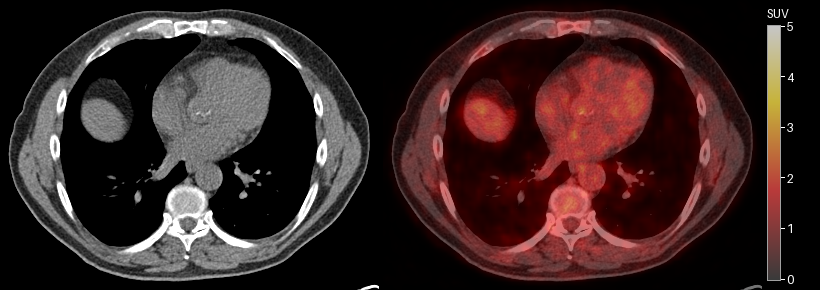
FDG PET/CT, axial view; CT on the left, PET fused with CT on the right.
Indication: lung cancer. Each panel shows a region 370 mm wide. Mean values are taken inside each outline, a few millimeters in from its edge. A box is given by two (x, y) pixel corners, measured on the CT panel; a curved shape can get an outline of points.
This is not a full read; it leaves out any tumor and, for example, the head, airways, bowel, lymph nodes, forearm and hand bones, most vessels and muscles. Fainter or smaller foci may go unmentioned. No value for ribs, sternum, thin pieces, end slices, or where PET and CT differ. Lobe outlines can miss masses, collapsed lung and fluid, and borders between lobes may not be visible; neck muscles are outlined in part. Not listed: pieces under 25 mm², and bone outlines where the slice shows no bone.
Level of the lung bases and upper abdomen.
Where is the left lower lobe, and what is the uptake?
At (211, 151)-(314, 238); SUVmean 0.5, well below the liver.
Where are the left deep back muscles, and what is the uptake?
At (192, 237)-(242, 262); SUVmean 1.1.
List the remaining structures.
Right ventricle: (177, 56)-(245, 95); SUVmean 1.4, below the liver
Left upper lobe: (232, 39)-(316, 159); SUVmean 0.4, well below the liver
Right middle lobe: outline (189, 34) (194, 34) (199, 41) (163, 74) (148, 97) (148, 116) (160, 142) (150, 147) (132, 144) (127, 133) (134, 122) (134, 106) (120, 83) (110, 76) (98, 76) (83, 88) (79, 109) (71, 113) (71, 124) (64, 127) (70, 94) (94, 60) (132, 40) (165, 40); SUVmean 0.4, well below the liver
Sternum: (173, 21)-(207, 35)
Right ribs: (86, 43)-(108, 62) and (57, 91)-(65, 113) and (50, 136)-(59, 159) and (58, 183)-(73, 218) and outline (166, 213) (170, 218) (170, 224) (166, 230) (148, 246) (129, 252) (127, 250) (129, 248) (146, 240) (159, 229)
Right lower lobe: (61, 111)-(185, 246); SUVmean 0.6, well below the liver
Left atrium: (171, 120)-(236, 161); SUVmean 1.6, below the liver
Left ribs: (270, 40)-(300, 69) and (314, 94)-(322, 116) and (317, 140)-(325, 165) and (289, 185)-(316, 232) and outline (208, 211) (211, 212) (212, 221) (221, 231) (250, 244) (238, 246) (218, 236) (206, 222) (205, 218)
Right atrium: (149, 83)-(185, 135); SUVmean 1.4, below the liver
Aorta: (195, 163)-(222, 190); SUVmean 1.7, similar to the liver
Myocardium: outline (244, 68) (260, 68) (270, 76) (273, 101) (270, 113) (259, 129) (245, 138) (238, 138) (237, 134) (260, 112) (263, 104) (260, 80) (249, 76) (225, 99) (211, 99) (211, 94); SUVmean 1.2, below the liver
Vertebrae (parts of two levels): (171, 220)-(183, 232) and (194, 222)-(205, 230) and (167, 230)-(206, 249)
Liver: (83, 100)-(123, 139); SUVmean 1.9
Right deep back muscles: (144, 239)-(182, 262); SUVmean 1.0
Left ventricle: (206, 77)-(262, 133); SUVmean 1.8, similar to the liver